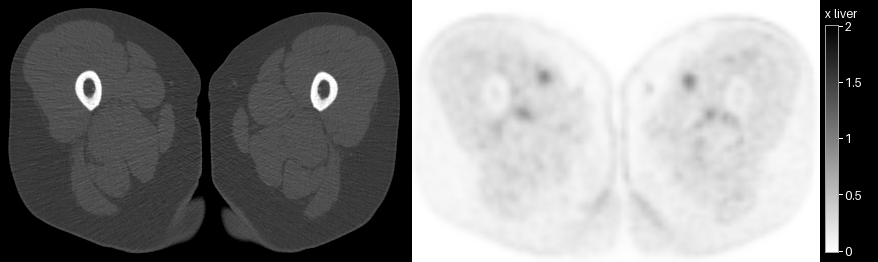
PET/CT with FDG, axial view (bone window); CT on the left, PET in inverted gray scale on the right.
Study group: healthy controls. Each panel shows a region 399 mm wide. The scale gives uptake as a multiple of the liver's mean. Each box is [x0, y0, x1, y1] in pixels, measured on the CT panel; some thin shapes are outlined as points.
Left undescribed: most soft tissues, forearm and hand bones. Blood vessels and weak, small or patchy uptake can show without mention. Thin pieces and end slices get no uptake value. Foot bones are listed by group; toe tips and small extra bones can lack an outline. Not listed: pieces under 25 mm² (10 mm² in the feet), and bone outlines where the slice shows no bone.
The slice passes through the thighs.
Anatomy and uptake:
Right gluteus maximus: [80, 184, 109, 209]
Left femur: [309, 70, 338, 112]; about 0.2 x liver
Right femur: [74, 69, 102, 111]; about 0.2 x liver